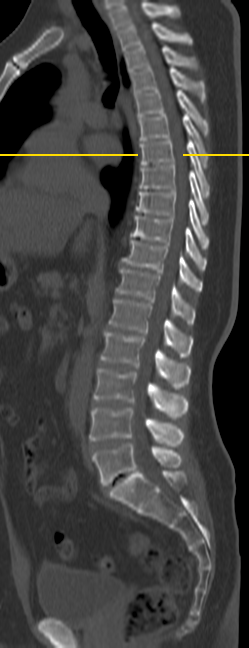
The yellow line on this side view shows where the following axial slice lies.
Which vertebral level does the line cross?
Level: T7.
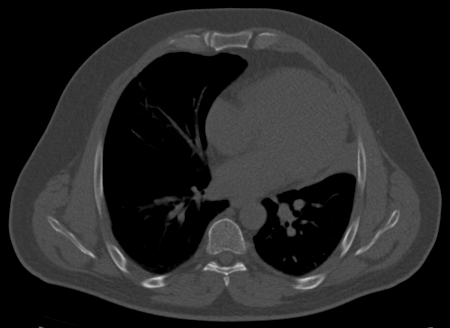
Axial CT, bone window.
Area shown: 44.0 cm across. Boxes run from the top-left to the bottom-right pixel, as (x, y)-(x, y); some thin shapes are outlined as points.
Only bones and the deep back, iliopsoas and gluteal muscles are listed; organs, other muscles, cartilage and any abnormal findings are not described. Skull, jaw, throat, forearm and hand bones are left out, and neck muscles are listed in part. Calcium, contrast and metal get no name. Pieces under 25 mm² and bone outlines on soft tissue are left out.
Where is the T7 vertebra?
At (208, 218)-(245, 254) and (203, 263)-(247, 274).
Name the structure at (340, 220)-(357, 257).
Left 6th rib.
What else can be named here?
Right 6th rib: (107, 244)-(128, 273)
Left deep back muscles: (232, 274)-(276, 299)
Left scapula: outline (395, 210) (399, 212) (395, 224) (386, 229) (367, 249) (356, 253) (385, 225)
Left 7th rib: (292, 275)-(324, 288)
Part of T6: (224, 277)-(228, 285)
Left 5th rib: (358, 140)-(365, 191)
Sternum: (211, 31)-(251, 50)
Right scapula: outline (48, 217) (56, 220) (64, 229) (70, 232) (93, 256) (83, 252) (65, 235) (54, 229)
Right 7th rib: (143, 275)-(167, 286)
Right deep back muscles: (175, 274)-(220, 297)
Right 5th rib: (94, 144)-(102, 214)